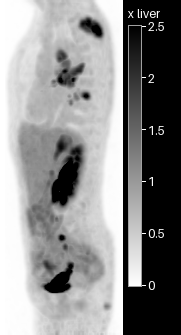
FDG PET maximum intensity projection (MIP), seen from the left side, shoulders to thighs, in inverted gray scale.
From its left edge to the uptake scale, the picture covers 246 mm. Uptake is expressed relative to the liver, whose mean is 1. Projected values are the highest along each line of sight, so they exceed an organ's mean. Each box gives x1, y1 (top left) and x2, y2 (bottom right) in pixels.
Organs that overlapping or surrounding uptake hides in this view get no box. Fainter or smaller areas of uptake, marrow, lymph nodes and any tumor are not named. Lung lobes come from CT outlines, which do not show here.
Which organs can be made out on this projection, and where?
Organs that stand out:
- Heart: x1=23 y1=79 x2=67 y2=128; peak uptake 0.8 times the liver's mean
- Liver: x1=16 y1=122 x2=86 y2=228; projected value about 1.1 x the liver's mean
- Urinary bladder: x1=43 y1=262 x2=73 y2=293; peak over 2.5 x liver, where the scale ends
- Kidney region: x1=52 y1=142 x2=86 y2=213; peak over 2.5 x liver, where the scale ends
There is a focus of increased uptake at the level of the chest (peak over 2.5 x liver, where the scale ends), at x1=79 y1=17 x2=103 y2=38. Increased uptake at the level of the chest covers x1=52 y1=59 x2=84 y2=87 (peak over 2.5 x liver, where the scale ends). A focus of increased uptake lies at the level of the chest, at x1=82 y1=92 x2=89 y2=98; peak over 2.5 x liver, where the scale ends. There is a focus of increased uptake at the level of the abdomen (peak uptake 2.4 times the liver's mean), at x1=60 y1=145 x2=65 y2=152. There is a focus of increased uptake at the level of the chest (peak uptake 2.0 times the liver's mean), at x1=56 y1=49 x2=68 y2=63.
There is also increased uptake at x1=59 y1=234 x2=66 y2=240 on this projection (peak over 2.5 x liver, where the scale ends).